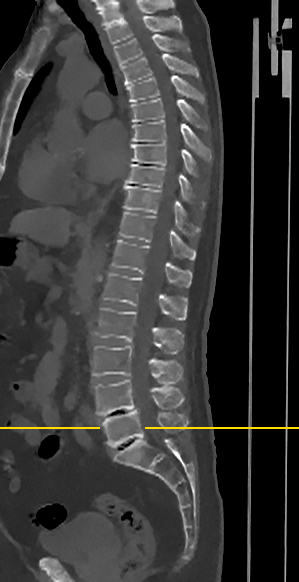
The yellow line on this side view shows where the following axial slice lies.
The line crosses the L5 vertebral body.
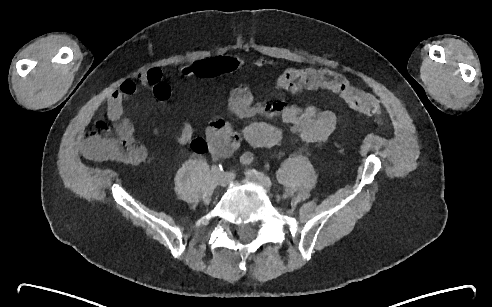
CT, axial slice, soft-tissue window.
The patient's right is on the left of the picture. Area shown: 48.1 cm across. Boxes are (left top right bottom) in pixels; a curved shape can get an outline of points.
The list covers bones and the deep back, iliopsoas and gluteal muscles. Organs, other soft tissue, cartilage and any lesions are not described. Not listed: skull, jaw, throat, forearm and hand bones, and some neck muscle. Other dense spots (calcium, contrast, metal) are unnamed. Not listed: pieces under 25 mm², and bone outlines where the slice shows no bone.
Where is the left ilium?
Outline 370,154 378,156 381,162 372,183 363,187 355,198 323,223 316,234 310,258 304,259 299,243 305,223 335,207 356,189.
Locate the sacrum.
At (290 223 296 236).
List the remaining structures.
Left deep back muscles: (252 246 300 278)
Right deep back muscles: (186 240 237 278)
Right ilium: outline 113,182 120,185 142,210 181,231 184,250 180,258 173,256 164,237 154,227 116,203 110,187
Left psoas: (278 157 314 199)
Left gluteus medius: outline 370,185 376,188 376,199 368,211 342,238 325,247 316,247 330,218
L5 vertebra: (211 185 293 224) and outline 264,228 269,228 279,241 267,242 256,250 250,250 244,259 244,269 242,269 239,265 241,254 237,247 252,245 261,236 and (213 234 235 249) and (198 217 206 224)
Right gluteus medius: (126 214 163 242)
Right psoas: (176 160 215 202)
Left iliopsoas: (304 191 343 213)